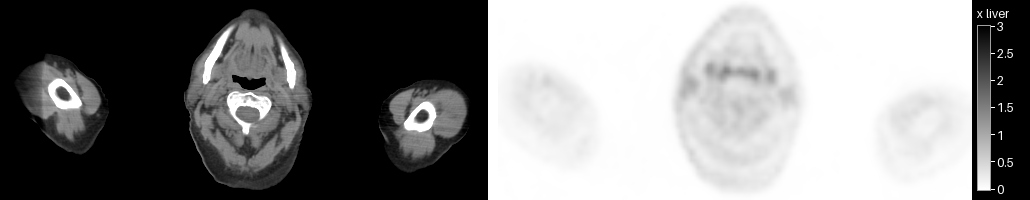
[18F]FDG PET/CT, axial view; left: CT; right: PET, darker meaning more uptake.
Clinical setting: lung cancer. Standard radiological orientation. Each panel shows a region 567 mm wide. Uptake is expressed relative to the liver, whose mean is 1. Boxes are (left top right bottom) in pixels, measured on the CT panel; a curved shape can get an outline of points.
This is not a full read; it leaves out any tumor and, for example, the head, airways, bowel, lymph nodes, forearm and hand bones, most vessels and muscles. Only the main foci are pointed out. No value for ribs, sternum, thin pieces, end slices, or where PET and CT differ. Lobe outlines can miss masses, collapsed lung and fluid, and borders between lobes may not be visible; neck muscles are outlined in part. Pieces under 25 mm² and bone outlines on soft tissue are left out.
The slice passes through the upper neck.
On this slice:
- Left humerus: (404 102 434 131); mean uptake 0.3 times the liver's
- Right humerus: (49 79 81 109); mean uptake 0.3 times the liver's
- Cervical vertebra: (227 92 270 133); mean uptake 0.6 times the liver's